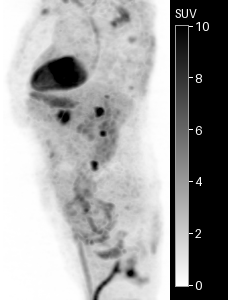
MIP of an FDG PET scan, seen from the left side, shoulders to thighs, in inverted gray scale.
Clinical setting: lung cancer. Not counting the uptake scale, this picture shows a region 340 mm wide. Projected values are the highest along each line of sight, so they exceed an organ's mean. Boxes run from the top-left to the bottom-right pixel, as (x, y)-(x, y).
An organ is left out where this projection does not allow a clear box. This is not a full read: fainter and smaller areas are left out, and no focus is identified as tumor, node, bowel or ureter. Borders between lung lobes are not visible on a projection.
Heart (23, 47)-(97, 96): peak above SUV 10, the top of the scale. The urinary bladder is at (94, 239)-(123, 278), peak SUV 9.7 in this picture. Kidney region (75, 104)-(121, 177): peak SUV 6.6 in this picture.
There is a focus of increased uptake at the level of the abdomen (peak above SUV 10, the top of the scale), at (92, 104)-(105, 117). A focus of increased uptake lies at the level of the pelvis, at (89, 160)-(99, 171); peak above SUV 10, the top of the scale. A focus of increased uptake lies at the level of the abdomen, at (98, 130)-(106, 137); peak above SUV 10, the top of the scale. A focus of increased uptake lies at the level of the region below the hip bones, at (92, 277)-(112, 299); peak SUV 9.8 in this picture. A focus of increased uptake lies at the level of the chest, at (109, 7)-(130, 27); peak SUV 7.2 in this picture. A focus of increased uptake lies at the level of the pelvis, at (89, 239)-(94, 245); peak SUV 6.3 in this picture. At the edge of a vertebra, degenerative change or muscle can take up FDG; infection, inflammation or a tumor can look the same.
Further increased uptake at (72, 184)-(91, 215), (123, 257)-(137, 279), (97, 200)-(114, 221), (86, 216)-(103, 235) and (93, 230)-(108, 243) (brightest of these: peak above SUV 10, the top of the scale) lies outside the named organs, though on this projection it may overlap them. There is also increased uptake at (57, 109)-(74, 126) on this projection (peak above SUV 10, the top of the scale).